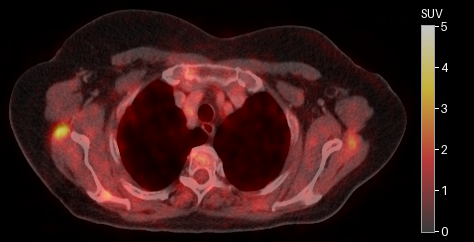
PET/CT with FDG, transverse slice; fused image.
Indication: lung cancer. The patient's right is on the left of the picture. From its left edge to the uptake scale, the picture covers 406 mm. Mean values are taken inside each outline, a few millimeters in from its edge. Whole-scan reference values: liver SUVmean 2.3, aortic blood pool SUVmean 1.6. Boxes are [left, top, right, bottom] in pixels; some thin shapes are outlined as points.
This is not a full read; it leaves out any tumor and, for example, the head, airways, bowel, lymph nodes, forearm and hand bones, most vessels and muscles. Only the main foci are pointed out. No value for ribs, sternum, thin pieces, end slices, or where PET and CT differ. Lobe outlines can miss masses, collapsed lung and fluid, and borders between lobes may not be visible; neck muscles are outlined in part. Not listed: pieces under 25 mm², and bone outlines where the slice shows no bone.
Thoracic level.
Left upper lobe [214, 94, 288, 190]: SUVmean 0.5, well below the liver. The right upper lobe is at [118, 83, 205, 188], SUVmean 0.5, well below the liver. Left deep back muscles, [204, 189, 230, 208], SUVmean 1.0. The right deep back muscles are at [171, 189, 194, 208], SUVmean 1.4. Left scapula, outline 334,138 341,141 341,146 327,157 313,188 320,197 311,203 298,201 273,208 275,202 291,199 311,181 320,166 323,145, SUVmean 1.1. The right scapula is at outline 73,132 88,138 88,162 101,185 110,194 128,199 128,206 120,202 98,201 90,196 88,193 95,189 95,183 84,162 83,148 71,137, SUVmean 1.4. Sternum: [185, 64, 239, 84]. Vertebrae (parts of two levels) at [192, 144, 217, 157] and outline 194,152 214,161 214,174 227,184 227,191 220,186 211,186 198,202 198,195 183,182 184,178 191,178 198,184 209,180 205,168 189,173. Right ribs at [161, 67, 177, 85] and [117, 90, 137, 117] and [111, 135, 119, 162] and [123, 181, 167, 199]. The left ribs are at [248, 72, 263, 91] and [286, 89, 297, 142] and [217, 164, 223, 174] and [260, 174, 287, 194].
A focus of increased uptake lies at the level of the chest, 14 cm right of the midline, at [56, 126, 67, 136]; peak SUV 3.9 in this picture.